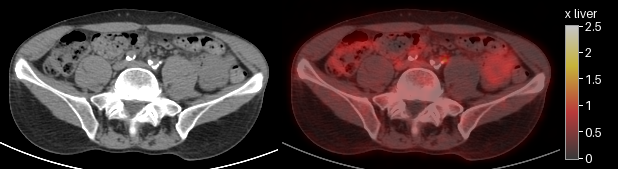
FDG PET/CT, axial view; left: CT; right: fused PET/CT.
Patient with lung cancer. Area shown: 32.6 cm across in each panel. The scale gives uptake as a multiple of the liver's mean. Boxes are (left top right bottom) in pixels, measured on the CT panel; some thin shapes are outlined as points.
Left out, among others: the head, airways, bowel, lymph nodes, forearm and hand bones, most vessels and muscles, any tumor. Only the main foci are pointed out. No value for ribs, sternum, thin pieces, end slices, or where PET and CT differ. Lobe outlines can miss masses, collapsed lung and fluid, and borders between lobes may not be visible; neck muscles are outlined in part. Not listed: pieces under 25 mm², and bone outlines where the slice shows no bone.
Lower abdomen, at the iliac crests.
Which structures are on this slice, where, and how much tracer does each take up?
The left common iliac artery is at (147 58 160 68). The right common iliac artery is at (126 51 135 60). Left common iliac vein at (129 60 147 67). The right common iliac vein is at (114 61 125 69). Left deep back muscles, (140 127 176 148), mean uptake 0.3 times the liver's. The right deep back muscles are at (98 120 129 147), mean uptake 0.3 times the liver's. Left gluteus medius (199 96 249 123): mean uptake 0.3 times the liver's. Right gluteus medius, outline 27,83 57,97 72,111 77,122 73,124 58,116 28,89, mean uptake 0.3 times the liver's. The left psoas is at (162 58 194 97), mean uptake 0.3 times the liver's. The left iliacus is at (193 92 222 103). The right psoas is at (75 56 110 88), mean uptake 0.4 times the liver's. Right iliacus: outline 38,74 68,84 78,94 57,89 44,82. Left ilium, outline 259,73 262,79 257,91 214,104 197,118 186,136 183,139 181,137 176,124 185,109 224,96, mean uptake 0.4 times the liver's. The right ilium is at outline 19,59 24,60 42,82 67,95 85,99 97,123 93,138 88,136 77,115 62,98 18,77 15,67, mean uptake 0.5 times the liver's. The sacrum is at (91 90 180 115) and (137 111 142 118), mean uptake 0.6 times the liver's. The vertebra is at (115 68 159 95) and (110 112 121 118) and (140 113 154 123), mean uptake 0.6 times the liver's.